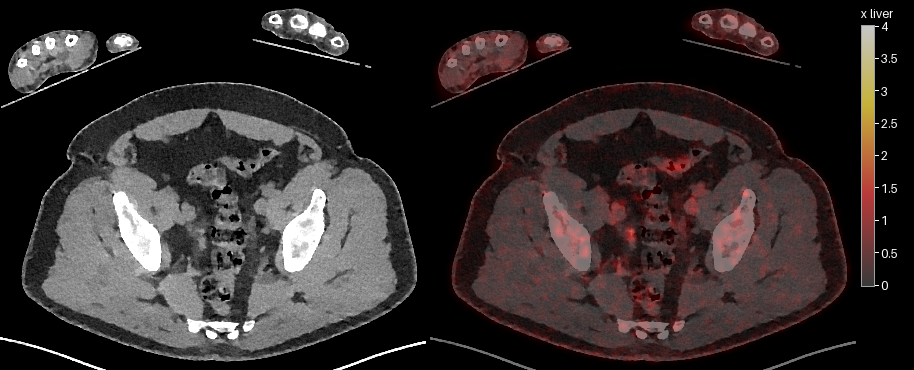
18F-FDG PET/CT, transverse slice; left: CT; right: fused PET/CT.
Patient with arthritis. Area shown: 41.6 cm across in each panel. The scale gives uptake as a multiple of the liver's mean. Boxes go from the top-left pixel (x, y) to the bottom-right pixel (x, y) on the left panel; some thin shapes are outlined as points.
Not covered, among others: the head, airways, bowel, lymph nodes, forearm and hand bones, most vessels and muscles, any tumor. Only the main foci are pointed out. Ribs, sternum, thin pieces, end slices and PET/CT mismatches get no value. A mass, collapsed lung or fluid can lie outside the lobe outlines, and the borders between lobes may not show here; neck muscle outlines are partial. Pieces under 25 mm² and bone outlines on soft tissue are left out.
Pelvis.
| Structure | Location | Uptake |
|---|---|---|
| left external iliac artery | (262, 183) to (274, 196) | - |
| right external iliac artery | (181, 200) to (194, 216) | - |
| left external iliac vein | (255, 197) to (266, 213) | - |
| right external iliac vein | (176, 211) to (192, 224) | - |
| left gluteus maximus | outline (381, 257) (388, 263) (392, 279) (388, 292) (380, 298) (280, 341) (267, 344) (250, 341) (256, 326) (268, 314) (321, 293) | mean uptake 0.2 times the liver's |
| right gluteus maximus | outline (61, 257) (88, 279) (139, 302) (157, 303) (171, 309) (184, 323) (186, 341) (183, 344) (162, 341) (85, 312) (51, 295) (48, 280) (56, 260) | mean uptake 0.2 times the liver's |
| left gluteus medius | (309, 177) to (383, 288) | mean uptake 0.2 times the liver's |
| right gluteus medius | (61, 189) to (112, 278) | mean uptake 0.2 times the liver's |
| left gluteus minimus | (315, 186) to (344, 267) | mean uptake 0.3 times the liver's |
| right gluteus minimus | outline (96, 185) (103, 186) (109, 194) (112, 227) (134, 257) (135, 267) (113, 255) (99, 235) (93, 196) | mean uptake 0.2 times the liver's |
| left iliopsoas | (265, 163) to (326, 225) | mean uptake 0.2 times the liver's |
| right iliopsoas | (115, 169) to (174, 225) | mean uptake 0.2 times the liver's |
| left ilium and acetabulum | (283, 188) to (325, 272) | mean uptake 0.5 times the liver's |
| right ilium | (113, 191) to (159, 270) | mean uptake 0.5 times the liver's |
| sacrum | (188, 320) to (238, 339) and (243, 322) to (253, 330) | - |